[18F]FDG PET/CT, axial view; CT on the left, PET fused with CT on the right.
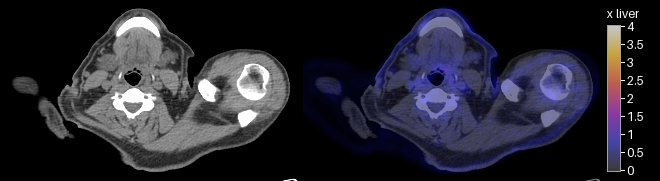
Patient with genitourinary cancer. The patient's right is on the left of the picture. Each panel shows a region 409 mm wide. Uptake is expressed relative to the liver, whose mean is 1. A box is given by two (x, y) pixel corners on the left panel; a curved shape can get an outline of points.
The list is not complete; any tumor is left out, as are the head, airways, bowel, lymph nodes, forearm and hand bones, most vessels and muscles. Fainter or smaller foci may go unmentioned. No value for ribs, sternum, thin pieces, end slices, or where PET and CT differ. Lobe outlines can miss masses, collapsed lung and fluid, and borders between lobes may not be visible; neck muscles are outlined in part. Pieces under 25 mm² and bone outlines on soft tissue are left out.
Level of the middle cervical spine.
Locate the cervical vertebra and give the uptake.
At (114, 88)-(155, 118) and (111, 93)-(118, 97); about 0.5 x liver.
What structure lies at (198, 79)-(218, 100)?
Left clavicle, about 0.4 x liver.
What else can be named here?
Left scapula: (238, 110)-(256, 126); about 0.3 x liver
Left humerus: (236, 63)-(268, 101); about 0.5 x liver